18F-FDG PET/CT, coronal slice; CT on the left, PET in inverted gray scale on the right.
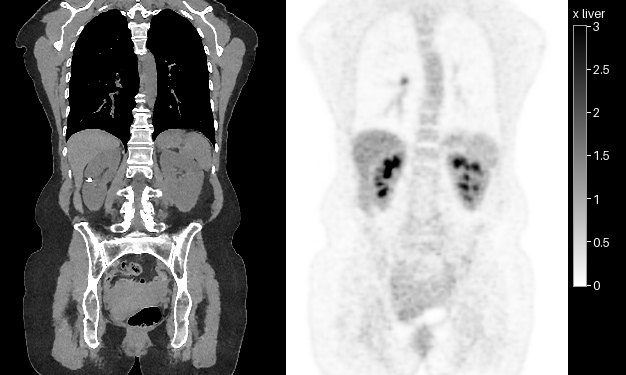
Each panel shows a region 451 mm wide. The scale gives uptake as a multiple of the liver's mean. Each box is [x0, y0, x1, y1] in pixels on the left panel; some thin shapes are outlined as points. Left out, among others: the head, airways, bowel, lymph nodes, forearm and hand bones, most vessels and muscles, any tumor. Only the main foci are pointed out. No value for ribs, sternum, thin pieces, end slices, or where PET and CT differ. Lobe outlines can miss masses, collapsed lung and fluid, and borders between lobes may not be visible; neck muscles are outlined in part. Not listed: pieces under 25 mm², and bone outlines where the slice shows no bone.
The plane lies in the back part of the trunk.
Anatomy and uptake:
- Left kidney: [159, 150, 203, 210]; mean uptake 1.4 times the liver's
- Right kidney: [82, 149, 119, 209]; mean uptake 1.7 times the liver's
- Liver: outline 89,127 106,131 114,135 119,141 118,145 113,149 105,149 97,153 84,165 81,183 77,189 81,202 80,210 73,204 73,194 76,186 73,170 68,159 67,142 74,132 88,129; mean uptake on this slice 1.0 times the whole liver's mean
- Left lower lobe: [146, 40, 214, 144]; mean uptake 0.1 times the liver's
- Right lower lobe: [66, 52, 138, 149]; mean uptake 0.1 times the liver's
- Left upper lobe: [148, 9, 202, 48]; mean uptake 0.1 times the liver's
- Right upper lobe: [70, 9, 132, 79]; mean uptake 0.1 times the liver's
- Spleen: [179, 131, 210, 169]; mean uptake 0.7 times the liver's
- Stomach: [157, 129, 183, 146]; mean uptake 0.7 times the liver's
- Aorta: [142, 52, 156, 106]; mean uptake 0.8 times the liver's
- Left deep back muscles: [140, 0, 154, 6]
- Right deep back muscles: [120, 0, 134, 9]
- Left gluteus maximus: [190, 267, 219, 365]; mean uptake 0.2 times the liver's
- Right gluteus maximus: [54, 261, 81, 366]; mean uptake 0.2 times the liver's
- Left gluteus medius: [188, 235, 206, 295]; mean uptake 0.2 times the liver's
- Right gluteus medius: [69, 231, 86, 283]; mean uptake 0.2 times the liver's
- Left gluteus minimus: [190, 289, 194, 295]
- Left psoas: [154, 162, 162, 185]
- Right psoas: [111, 159, 124, 193]; mean uptake 0.2 times the liver's
- Left hip bone: [169, 221, 201, 348]; mean uptake 0.4 times the liver's
- Right hip bone: [73, 221, 105, 346]; mean uptake 0.4 times the liver's
- Sacrum: [101, 232, 173, 265]; mean uptake 0.4 times the liver's
- Left scapula: outline 185,1 195,10 203,10 204,7 208,6 211,7 203,16 214,27 217,43 221,46 221,54 218,55 217,53 215,34 212,27 199,14 190,10
- Right scapula: outline 90,0 91,3 86,8 77,10 70,21 63,26 61,45 57,50 54,46 54,41 60,38 61,27 71,16 71,11 62,5 61,2 65,1 73,7 82,7
- Vertebrae (parts of 13 levels): [129, 2, 144, 10] and [141, 10, 150, 15] and [127, 11, 133, 16] and [131, 22, 147, 36] and [131, 37, 145, 50] and [137, 51, 144, 53] and [136, 99, 144, 100] and [136, 104, 147, 110] and [131, 112, 151, 125] and [128, 127, 152, 143] and [127, 146, 152, 163] and [126, 165, 151, 176] and [117, 185, 132, 208] and [141, 186, 161, 210] and [120, 202, 133, 218] and [140, 202, 152, 220] and [145, 216, 164, 230] and [110, 217, 130, 231] and [129, 231, 142, 235]; mean uptake 0.5 times the liver's
- Right ribs: [100, 6, 105, 9] and [121, 11, 125, 14] and [76, 26, 83, 35] and [70, 42, 73, 50] and [66, 59, 70, 65] and [66, 74, 70, 80] and [65, 89, 68, 98] and [66, 106, 69, 115] and [62, 126, 65, 135] and [62, 147, 65, 155] and [69, 170, 70, 178]
- Left ribs: [151, 10, 160, 14] and [181, 10, 191, 19] and [146, 22, 149, 28] and [197, 29, 202, 36] and [204, 46, 208, 54] and [207, 62, 211, 71] and [209, 80, 211, 89] and [210, 100, 213, 110] and [214, 120, 216, 129] and [214, 144, 218, 151] and [212, 166, 213, 173]
Increased uptake in or close to the left kidney lies at [167, 159, 192, 170], [173, 184, 182, 190] and [178, 175, 182, 179]; brightest of these: peak above 3 times the liver's mean, the top of the scale. On PET there is increased uptake at [90, 182, 97, 185], [92, 187, 101, 196] and [96, 156, 114, 178], in or next to the right kidney (highest among them: peak above 3 times the liver's mean, the top of the scale).